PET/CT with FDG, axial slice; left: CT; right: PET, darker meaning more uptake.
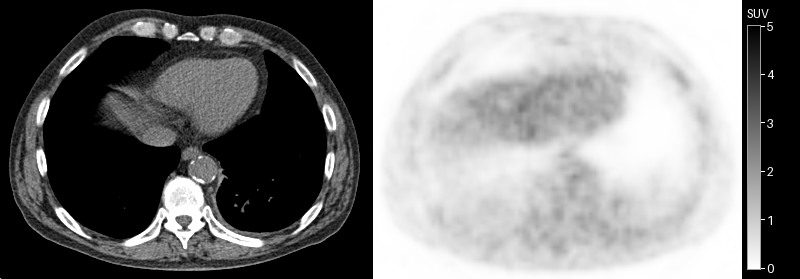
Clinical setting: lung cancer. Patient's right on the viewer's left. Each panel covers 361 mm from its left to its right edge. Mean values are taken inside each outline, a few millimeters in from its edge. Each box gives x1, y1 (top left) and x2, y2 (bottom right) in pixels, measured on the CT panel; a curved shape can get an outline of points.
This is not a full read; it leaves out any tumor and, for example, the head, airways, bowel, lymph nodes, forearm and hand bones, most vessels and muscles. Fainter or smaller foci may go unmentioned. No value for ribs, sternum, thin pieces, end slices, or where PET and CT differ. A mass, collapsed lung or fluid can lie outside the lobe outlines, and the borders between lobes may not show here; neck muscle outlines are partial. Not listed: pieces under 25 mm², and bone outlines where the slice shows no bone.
Lower chest and upper abdomen.
| Structure | Location | Uptake |
|---|---|---|
| liver | x1=104 y1=93 x2=147 y2=132 and x1=124 y1=88 x2=136 y2=96 | - |
| left lower lobe | x1=207 y1=105 x2=326 y2=231 | SUVmean 0.3 |
| right lower lobe | x1=44 y1=93 x2=180 y2=238 | SUVmean 0.6 |
| right middle lobe | outline 113,37 156,39 166,46 146,63 125,64 117,69 96,92 51,104 65,79 102,43 | SUVmean 0.3 |
| left upper lobe | x1=264 y1=51 x2=315 y2=109 | SUVmean 0.3 |
| myocardium | x1=194 y1=59 x2=260 y2=132 | SUVmean 1.7 |
| left ventricle | x1=222 y1=65 x2=252 y2=106 | SUVmean 1.4 |
| right ventricle | x1=154 y1=59 x2=230 y2=109 | SUVmean 1.6 |
| aorta | x1=188 y1=156 x2=218 y2=181 | SUVmean 1.4 |
| inferior vena cava | x1=142 y1=127 x2=175 y2=146 | SUVmean 1.8 |
| left deep back muscles | x1=190 y1=234 x2=238 y2=258 | SUVmean 0.9 |
| right deep back muscles | x1=136 y1=236 x2=180 y2=256 | SUVmean 1.1 |
| sternum | x1=178 y1=33 x2=197 y2=39 | - |
| vertebrae (parts of two levels) | x1=165 y1=177 x2=203 y2=227 and x1=173 y1=228 x2=196 y2=247 | - |
| right ribs | x1=60 y1=50 x2=86 y2=72 and x1=37 y1=99 x2=49 y2=123 and x1=37 y1=148 x2=46 y2=175 and x1=54 y1=207 x2=87 y2=236 and outline 161,209 164,218 156,235 132,246 122,244 146,230 | - |
| left ribs | x1=293 y1=59 x2=315 y2=84 and x1=322 y1=105 x2=335 y2=129 and x1=325 y1=151 x2=333 y2=176 and x1=294 y1=202 x2=321 y2=232 and outline 207,208 227,230 258,239 263,244 247,246 215,234 204,218 | - |